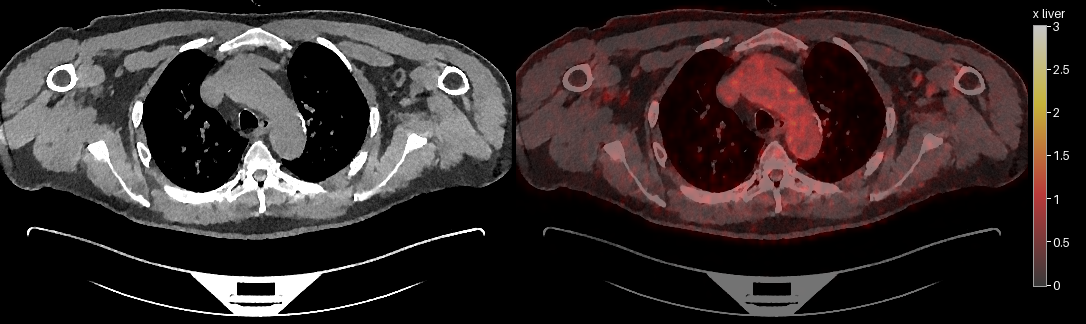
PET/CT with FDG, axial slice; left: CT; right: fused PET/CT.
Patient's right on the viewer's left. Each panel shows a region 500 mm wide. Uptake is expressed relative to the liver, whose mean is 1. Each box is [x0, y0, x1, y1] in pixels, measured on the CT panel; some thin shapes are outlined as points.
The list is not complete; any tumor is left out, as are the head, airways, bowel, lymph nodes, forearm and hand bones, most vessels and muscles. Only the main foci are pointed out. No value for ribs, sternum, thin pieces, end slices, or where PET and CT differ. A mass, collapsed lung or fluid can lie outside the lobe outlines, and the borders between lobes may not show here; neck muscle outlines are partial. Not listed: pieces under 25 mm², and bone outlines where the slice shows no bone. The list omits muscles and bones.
The slice passes through the chest.
Left upper lobe, [282, 40, 370, 181], mean uptake 0.2 times the liver's. The right upper lobe is at [143, 47, 244, 192], mean uptake 0.2 times the liver's. Aorta, [224, 64, 306, 160], mean uptake 0.8 times the liver's.